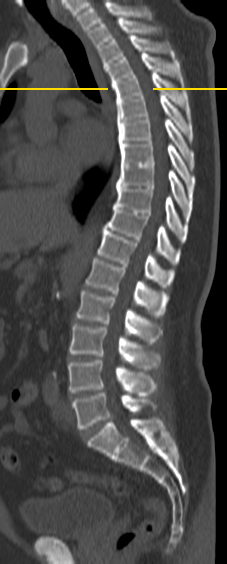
Sagittal CT along the spine; the yellow line, broken over the vertebra, marks the level of the next picture.
The line crosses the T5 vertebral body.
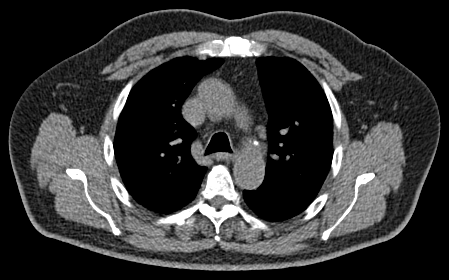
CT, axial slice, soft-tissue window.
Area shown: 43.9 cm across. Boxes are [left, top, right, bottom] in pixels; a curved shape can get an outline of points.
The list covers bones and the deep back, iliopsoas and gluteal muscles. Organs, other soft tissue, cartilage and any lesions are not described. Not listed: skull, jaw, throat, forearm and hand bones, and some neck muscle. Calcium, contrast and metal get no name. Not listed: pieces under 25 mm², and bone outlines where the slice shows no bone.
The T5 vertebra is at [204, 166, 236, 199] and [200, 204, 236, 231]. Left rib 3: [324, 83, 340, 128]. Left rib 4 at [332, 147, 340, 176]. Left rib 5: [304, 195, 326, 219]. Left rib 6 at [236, 197, 266, 228]. Right rib 3 at [113, 84, 129, 119]. Right rib 4: [104, 138, 112, 165]. Right rib 5 at [112, 178, 129, 205]. The right rib 6 is at [161, 198, 201, 223]. The sternum is at [214, 37, 253, 56]. Left scapula: outline 365,173 372,173 373,177 358,187 356,199 349,211 327,237 323,238 323,233 336,223 351,204 355,195 356,180. Right scapula: outline 68,169 78,169 83,172 90,199 110,217 118,233 113,231 107,218 91,205 83,182 69,176. Left paraspinal muscles at [223, 220, 256, 242]. Right paraspinal muscles at [180, 217, 212, 239].